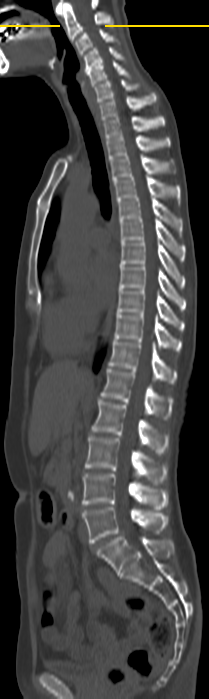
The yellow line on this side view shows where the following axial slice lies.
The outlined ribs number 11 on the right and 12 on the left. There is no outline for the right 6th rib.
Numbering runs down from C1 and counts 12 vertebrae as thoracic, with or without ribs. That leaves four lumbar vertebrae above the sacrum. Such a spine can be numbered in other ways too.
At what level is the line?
The slice is at C2.
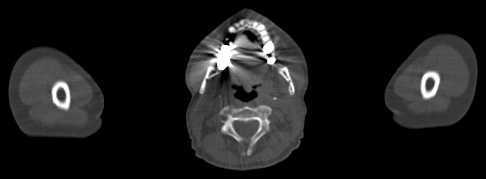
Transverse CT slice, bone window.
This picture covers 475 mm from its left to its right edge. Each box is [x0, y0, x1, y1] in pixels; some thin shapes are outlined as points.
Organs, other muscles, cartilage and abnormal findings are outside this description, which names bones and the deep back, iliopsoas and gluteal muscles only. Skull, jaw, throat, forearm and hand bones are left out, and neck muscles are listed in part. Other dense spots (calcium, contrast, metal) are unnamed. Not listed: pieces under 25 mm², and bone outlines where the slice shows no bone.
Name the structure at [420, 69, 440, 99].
Left humerus.
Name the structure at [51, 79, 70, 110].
Right humerus.
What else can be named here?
C2 vertebra: [218, 105, 270, 155]